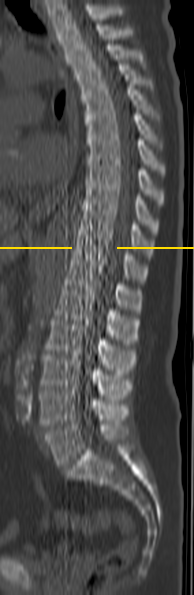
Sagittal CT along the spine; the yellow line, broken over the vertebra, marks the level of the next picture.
The line crosses the T11 vertebral body.
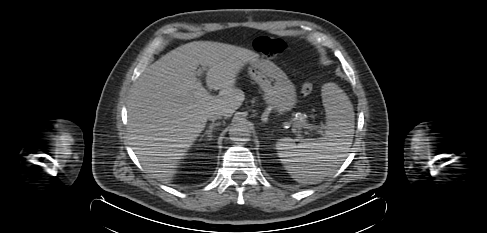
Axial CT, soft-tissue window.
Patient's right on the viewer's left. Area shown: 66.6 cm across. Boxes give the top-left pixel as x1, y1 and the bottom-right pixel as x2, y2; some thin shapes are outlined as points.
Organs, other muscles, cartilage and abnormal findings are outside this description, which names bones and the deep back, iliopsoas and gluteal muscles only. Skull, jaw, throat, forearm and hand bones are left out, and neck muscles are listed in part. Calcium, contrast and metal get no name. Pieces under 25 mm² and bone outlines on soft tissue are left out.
[{"structure": "part of T10", "location": "x1=237 y1=188 x2=243 y2=203"}, {"structure": "T11", "location": "x1=218 y1=147 x2=256 y2=192"}, {"structure": "left rib 7", "location": "x1=346 y1=73 x2=354 y2=83"}, {"structure": "left rib 8", "location": "x1=358 y1=112 x2=363 y2=129"}, {"structure": "left rib 9", "location": "x1=337 y1=153 x2=354 y2=174"}, {"structure": "left rib 10", "location": "x1=292 y1=191 x2=313 y2=199"}, {"structure": "left rib 11", "location": "x1=255 y1=169 x2=270 y2=185"}, {"structure": "right rib 7", "location": "x1=132 y1=69 x2=138 y2=78"}, {"structure": "right rib 8", "location": "x1=122 y1=107 x2=125 y2=123"}, {"structure": "right rib 9", "location": "x1=127 y1=147 x2=140 y2=168"}, {"structure": "right rib 10", "location": "x1=161 y1=185 x2=184 y2=197"}, {"structure": "right rib 11", "location": "x1=203 y1=170 x2=222 y2=189"}, {"structure": "left humerus", "location": "x1=434 y1=155 x2=449 y2=159 and x1=443 y1=161 x2=453 y2=164 and x1=431 y1=171 x2=435 y2=174"}, {"structure": "right humerus", "location": "x1=35 y1=154 x2=57 y2=164 and x1=48 y1=170 x2=55 y2=175 and x1=34 y1=162 x2=44 y2=165"}, {"structure": "left paraspinal muscles", "location": "x1=244 y1=189 x2=288 y2=209"}, {"structure": "right paraspinal muscles", "location": "x1=188 y1=190 x2=235 y2=208"}]